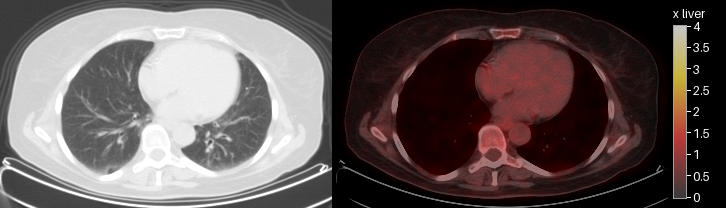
[18F]FDG PET/CT, axial slice (lung window); left: CT; right: fused PET/CT.
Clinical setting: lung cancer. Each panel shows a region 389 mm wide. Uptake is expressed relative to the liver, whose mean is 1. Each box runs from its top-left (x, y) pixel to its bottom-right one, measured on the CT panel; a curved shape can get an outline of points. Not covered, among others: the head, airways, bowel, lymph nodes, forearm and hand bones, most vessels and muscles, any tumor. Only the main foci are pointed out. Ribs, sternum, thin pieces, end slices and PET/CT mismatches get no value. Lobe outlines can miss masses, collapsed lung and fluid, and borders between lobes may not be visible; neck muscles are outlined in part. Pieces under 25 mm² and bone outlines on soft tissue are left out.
Chest.
On this slice:
- Left lower lobe: (181, 105) to (271, 170); mean uptake 0.3 times the liver's
- Right lower lobe: (61, 81) to (152, 173); mean uptake 0.3 times the liver's
- Right middle lobe: (71, 39) to (153, 100); mean uptake 0.2 times the liver's
- Left upper lobe: (227, 52) to (271, 111); mean uptake 0.2 times the liver's
- Myocardium: outline (216, 51) (227, 52) (234, 59) (238, 72) (237, 86) (233, 99) (224, 110) (207, 115) (203, 110) (219, 104) (229, 90) (232, 74) (228, 61) (222, 56) (215, 57) (195, 77) (181, 85) (180, 80) (202, 58)
- Left atrium: (158, 91) to (202, 119); mean uptake 0.7 times the liver's
- Right atrium: (138, 61) to (178, 98); mean uptake 0.8 times the liver's
- Left ventricle: (181, 57) to (231, 109); mean uptake 0.7 times the liver's
- Right ventricle: (161, 42) to (215, 81); mean uptake 0.7 times the liver's
- Aorta: (172, 122) to (194, 144); mean uptake 0.7 times the liver's
- Left deep back muscles: (162, 167) to (192, 182); mean uptake 0.5 times the liver's
- Right deep back muscles: (127, 169) to (154, 185); mean uptake 0.5 times the liver's
- Left scapula: (272, 136) to (290, 152)
- Right scapula: (35, 128) to (49, 141)
- Sternum: (156, 29) to (183, 38)
- Vertebrae (parts of two levels): (133, 126) to (184, 171) and (156, 171) to (160, 184); mean uptake 1.0 times the liver's
- Right ribs: (67, 65) to (78, 81) and (56, 94) to (61, 114) and (57, 134) to (74, 163) and (100, 171) to (122, 180)
- Left ribs: (220, 37) to (228, 43) and (258, 65) to (269, 81) and (272, 101) to (277, 119) and (251, 137) to (271, 163) and (181, 156) to (214, 175)